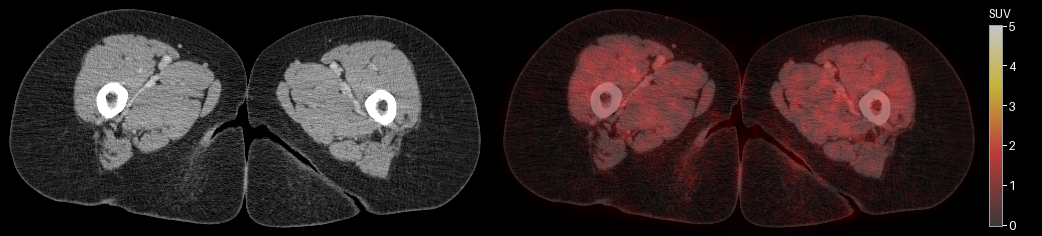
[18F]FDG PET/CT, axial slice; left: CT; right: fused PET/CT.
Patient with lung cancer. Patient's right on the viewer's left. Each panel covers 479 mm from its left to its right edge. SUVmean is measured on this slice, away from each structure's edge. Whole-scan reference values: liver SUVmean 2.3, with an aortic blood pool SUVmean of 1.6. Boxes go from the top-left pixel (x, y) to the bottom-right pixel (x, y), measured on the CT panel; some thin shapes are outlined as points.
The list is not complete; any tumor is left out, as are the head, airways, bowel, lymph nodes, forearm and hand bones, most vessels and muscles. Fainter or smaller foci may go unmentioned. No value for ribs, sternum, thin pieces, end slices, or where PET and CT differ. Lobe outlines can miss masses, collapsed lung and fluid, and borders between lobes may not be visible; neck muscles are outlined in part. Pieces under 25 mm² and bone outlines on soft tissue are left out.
Level of the upper thighs, below the pelvic bones.
The left gluteus maximus is at (365, 143) to (390, 165). Right gluteus maximus: (103, 140) to (127, 159). Left femur at (365, 89) to (396, 124). The right femur is at (96, 82) to (127, 117).